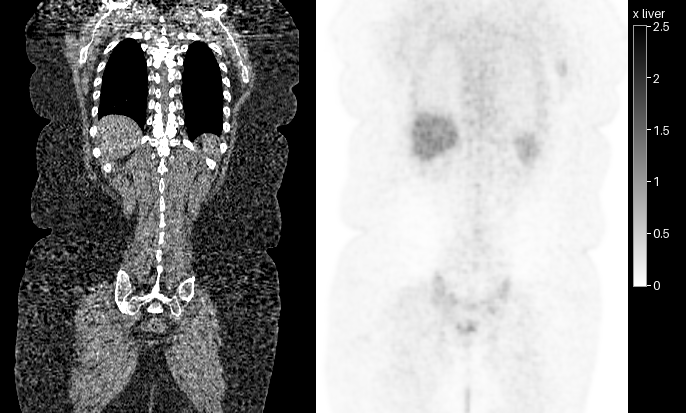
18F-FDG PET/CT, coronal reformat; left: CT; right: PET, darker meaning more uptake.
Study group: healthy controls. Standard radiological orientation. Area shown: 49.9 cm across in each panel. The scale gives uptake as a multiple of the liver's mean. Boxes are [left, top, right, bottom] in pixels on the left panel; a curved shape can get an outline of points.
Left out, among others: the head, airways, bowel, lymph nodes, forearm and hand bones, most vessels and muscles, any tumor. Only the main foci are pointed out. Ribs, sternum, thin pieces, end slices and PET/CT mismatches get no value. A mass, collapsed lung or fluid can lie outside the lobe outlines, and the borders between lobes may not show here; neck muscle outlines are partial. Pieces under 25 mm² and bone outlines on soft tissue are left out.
The plane lies in the back part of the trunk.
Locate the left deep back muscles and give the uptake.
At [162, 146, 201, 292] and [166, 15, 184, 44]; mean uptake 0.2 times the liver's.
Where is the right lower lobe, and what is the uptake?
At [98, 47, 146, 129]; mean uptake 0.3 times the liver's.
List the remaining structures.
Left scapula: outline 219,4 224,4 225,6 219,18 220,22 234,42 238,55 227,32 218,21 212,17 204,17 202,14 203,12 210,12 and [240, 60, 247, 81]; mean uptake 0.3 times the liver's
Right gluteus maximus: [71, 283, 134, 412]; mean uptake 0.2 times the liver's
Left lower lobe: [182, 42, 223, 140]; mean uptake 0.2 times the liver's
Liver: [95, 116, 140, 160]; mean uptake on this slice 0.9 times the whole liver's mean
Left ribs: [187, 32, 196, 39] and [210, 44, 220, 53] and [180, 45, 187, 50] and [176, 57, 182, 65] and [219, 63, 226, 71] and [175, 72, 180, 78] and [223, 78, 229, 87] and [175, 85, 179, 93] and [224, 92, 229, 102] and [175, 101, 181, 109] and [223, 107, 229, 118] and [177, 117, 182, 123] and [223, 123, 229, 131] and [183, 139, 191, 148] and [220, 144, 226, 153] and [208, 160, 215, 169]
Spleen: [201, 136, 218, 157]
Right ribs: [132, 32, 141, 39] and [103, 42, 114, 53] and [141, 44, 146, 50] and [147, 57, 151, 65] and [97, 63, 104, 71] and [148, 72, 153, 80] and [94, 78, 100, 85] and [149, 85, 154, 93] and [93, 91, 98, 99] and [148, 100, 154, 109] and [92, 107, 96, 116] and [147, 117, 151, 123] and [90, 126, 95, 135] and [141, 136, 148, 143] and [93, 148, 98, 157] and [103, 164, 109, 172]
Right upper lobe: [113, 40, 137, 52]
Right ilium: [115, 269, 131, 312]; mean uptake 0.5 times the liver's
Right scapula: [102, 0, 126, 12] and outline 105,13 106,14 101,19 100,22 98,23 93,31 92,40 90,42 89,46 87,47 86,56 84,61 80,62 80,51 91,40 93,31 97,24 97,22 99,21 99,19; mean uptake 0.3 times the liver's
Left gluteus maximus: [169, 290, 221, 412]; mean uptake 0.2 times the liver's
Left ilium: [179, 277, 193, 301]; mean uptake 0.5 times the liver's
Right deep back muscles: [121, 146, 158, 290] and [141, 15, 160, 43]; mean uptake 0.2 times the liver's
Vertebrae (parts of 16 levels): [159, 16, 162, 21] and [161, 28, 164, 34] and [144, 32, 150, 39] and [178, 32, 182, 39] and [158, 37, 167, 46] and [147, 45, 179, 59] and [154, 57, 161, 66] and [165, 57, 175, 66] and [168, 70, 172, 81] and [155, 73, 158, 82] and [169, 88, 173, 96] and [155, 89, 159, 97] and [155, 103, 159, 112] and [169, 103, 173, 112] and [152, 114, 162, 137] and [166, 114, 177, 137] and [149, 138, 178, 156] and [151, 154, 153, 159] and [170, 155, 173, 160] and [158, 158, 166, 173] and [159, 179, 163, 192] and [159, 196, 164, 210] and [159, 214, 164, 226] and [158, 233, 162, 242] and [157, 250, 160, 261]; mean uptake 0.4 times the liver's
Sacrum: outline 157,268 159,268 157,290 165,297 175,297 179,306 179,315 172,314 168,303 155,296 152,297 150,302 161,306 161,312 148,311 147,308 151,303 143,302 134,314 128,314 126,302 132,296 142,297 152,292 157,282; mean uptake 0.5 times the liver's